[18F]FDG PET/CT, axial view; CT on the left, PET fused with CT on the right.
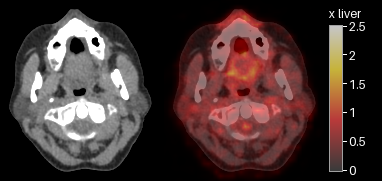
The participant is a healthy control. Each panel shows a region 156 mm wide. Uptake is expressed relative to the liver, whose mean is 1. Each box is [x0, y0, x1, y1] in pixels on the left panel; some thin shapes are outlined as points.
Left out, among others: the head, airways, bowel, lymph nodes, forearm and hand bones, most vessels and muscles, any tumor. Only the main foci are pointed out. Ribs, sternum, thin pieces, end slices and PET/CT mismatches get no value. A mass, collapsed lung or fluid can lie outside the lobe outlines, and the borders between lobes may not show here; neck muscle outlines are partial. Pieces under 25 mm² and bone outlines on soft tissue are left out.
Level of the upper cervical spine.
Structures:
- Cervical vertebrae (parts of two levels): [45, 103, 75, 125] and [88, 103, 104, 122] and [108, 104, 115, 112] and [77, 106, 86, 117] and [70, 133, 79, 139]